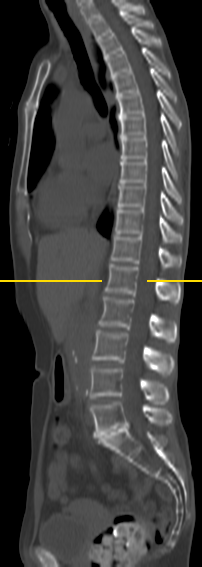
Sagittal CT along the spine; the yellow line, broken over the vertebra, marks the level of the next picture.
The line crosses the L1 vertebral body.
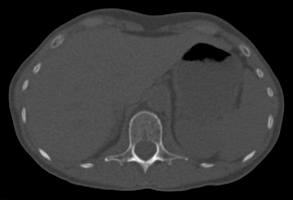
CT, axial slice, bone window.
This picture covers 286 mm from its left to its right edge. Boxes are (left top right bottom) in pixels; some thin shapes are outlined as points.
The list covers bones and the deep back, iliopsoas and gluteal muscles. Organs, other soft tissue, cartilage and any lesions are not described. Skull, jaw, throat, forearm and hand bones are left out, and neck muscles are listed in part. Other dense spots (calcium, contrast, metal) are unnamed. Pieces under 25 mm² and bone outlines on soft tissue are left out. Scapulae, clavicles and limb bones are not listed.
[{"structure": "L1 vertebra", "location": "outline 141,111 158,117 161,144 170,154 183,158 172,159 171,164 158,159 145,171 135,161 119,164 115,159 104,159 126,151 130,119"}, {"structure": "left 7th rib", "location": "(238 44 248 56)"}, {"structure": "left 8th rib", "location": "(257 69 262 76)"}, {"structure": "left 9th rib", "location": "(268 87 271 96)"}, {"structure": "left 10th rib", "location": "(268 115 273 128)"}, {"structure": "left 11th rib", "location": "(243 151 254 160)"}, {"structure": "left 12th rib", "location": "(201 163 213 167)"}, {"structure": "right 7th rib", "location": "(51 35 62 46)"}, {"structure": "right 8th rib", "location": "(34 63 40 71)"}, {"structure": "right 9th rib", "location": "(23 80 27 88)"}, {"structure": "right 10th rib", "location": "(21 107 25 120)"}, {"structure": "right 11th rib", "location": "(38 148 50 159)"}, {"structure": "right 12th rib", "location": "(80 163 91 167)"}, {"structure": "left deep back muscles", "location": "(149 161 210 187)"}, {"structure": "right deep back muscles", "location": "(91 164 140 185)"}, {"structure": "left psoas", "location": "(168 134 171 142)"}]